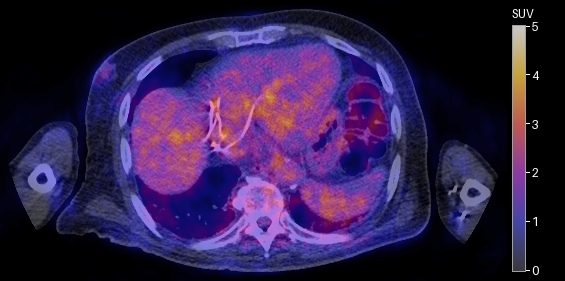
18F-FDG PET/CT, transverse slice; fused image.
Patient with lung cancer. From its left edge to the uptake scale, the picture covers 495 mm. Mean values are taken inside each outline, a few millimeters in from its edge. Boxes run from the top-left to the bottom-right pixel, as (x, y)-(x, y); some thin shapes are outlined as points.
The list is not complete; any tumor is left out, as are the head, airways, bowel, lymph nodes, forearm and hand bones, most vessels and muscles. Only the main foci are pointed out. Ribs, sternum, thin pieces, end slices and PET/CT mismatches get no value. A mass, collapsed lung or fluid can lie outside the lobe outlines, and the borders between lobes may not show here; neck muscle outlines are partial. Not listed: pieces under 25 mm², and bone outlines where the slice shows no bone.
Lower chest and upper abdomen.
[{"structure": "liver", "location": "(131, 90)-(207, 192)", "uptake": "SUVmean 2.3"}, {"structure": "left lower lobe", "location": "outline (293, 194) (299, 194) (304, 206) (317, 216) (335, 223) (342, 221) (341, 227) (346, 224) (345, 220) (357, 216) (357, 219) (333, 232) (307, 229) (300, 226) (291, 213)"}, {"structure": "right lower lobe", "location": "(137, 165)-(239, 238)", "uptake": "SUVmean 1.1"}, {"structure": "right middle lobe", "location": "outline (196, 51) (212, 51) (215, 55) (194, 62) (187, 78) (179, 84) (160, 85) (146, 92) (131, 109) (139, 86) (154, 68) (171, 57)", "uptake": "SUVmean 0.7"}, {"structure": "left upper lobe", "location": "(351, 56)-(378, 79)"}, {"structure": "spleen", "location": "(302, 166)-(384, 218)", "uptake": "SUVmean 2.1"}, {"structure": "stomach", "location": "(307, 111)-(344, 173)", "uptake": "SUVmean 1.7"}, {"structure": "myocardium", "location": "outline (310, 46) (322, 46) (335, 54) (341, 66) (341, 79) (312, 135) (295, 147) (285, 147) (276, 139) (292, 133) (325, 92) (333, 76) (331, 60) (321, 53) (314, 53) (296, 66) (267, 114) (262, 130) (254, 121) (254, 108) (271, 77)", "uptake": "SUVmean 2.3"}, {"structure": "right atrium", "location": "(202, 110)-(247, 153)", "uptake": "SUVmean 2.5"}, {"structure": "left ventricle", "location": "(263, 54)-(332, 139)", "uptake": "SUVmean 2.3"}, {"structure": "right ventricle", "location": "(208, 46)-(309, 119)", "uptake": "SUVmean 2.0"}, {"structure": "aorta", "location": "(274, 159)-(302, 187)", "uptake": "SUVmean 2.2"}, {"structure": "left deep back muscles", "location": "(271, 239)-(316, 258)", "uptake": "SUVmean 1.0"}, {"structure": "right deep back muscles", "location": "(222, 239)-(261, 258)", "uptake": "SUVmean 1.0"}, {"structure": "left humerus", "location": "(460, 179)-(489, 206)", "uptake": "SUVmean 0.4"}, {"structure": "right humerus", "location": "(28, 163)-(55, 193)", "uptake": "SUVmean 0.8"}, {"structure": "sternum", "location": "(232, 29)-(264, 45)"}, {"structure": "vertebrae (parts of two levels)", "location": "(245, 179)-(284, 232) and (251, 233)-(276, 250)", "uptake": "SUVmean 2.0"}, {"structure": "right ribs", "location": "(137, 57)-(159, 79) and (119, 96)-(129, 127) and (122, 140)-(130, 173) and (133, 196)-(161, 236) and outline (243, 215) (247, 218) (247, 223) (230, 242) (204, 249) (194, 246) (221, 236)"}, {"structure": "left ribs", "location": "(327, 37)-(359, 55) and (377, 65)-(392, 93) and (391, 106)-(399, 139) and (387, 156)-(399, 202) and outline (285, 211) (295, 224) (307, 231) (346, 238) (332, 242) (298, 239) (280, 220)"}]